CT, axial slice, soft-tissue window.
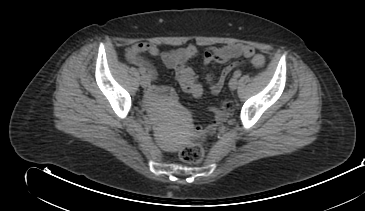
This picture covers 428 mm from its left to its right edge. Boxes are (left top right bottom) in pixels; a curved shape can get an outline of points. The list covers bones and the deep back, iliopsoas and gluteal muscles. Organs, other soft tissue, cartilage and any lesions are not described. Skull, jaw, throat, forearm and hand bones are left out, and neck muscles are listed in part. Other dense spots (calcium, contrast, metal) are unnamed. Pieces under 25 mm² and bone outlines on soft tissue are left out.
Pelvic level.
[{"structure": "left iliac bone", "location": "outline 283,55 285,78 280,95 251,126 245,127 241,119 243,105 272,81"}, {"structure": "right iliac bone", "location": "(96 43 130 117)"}, {"structure": "sacrum", "location": "(149 161 215 181)"}, {"structure": "left gluteus maximus", "location": "outline 304,129 313,130 312,138 296,149 256,158 228,173 217,171 231,155 251,142"}, {"structure": "right gluteus maximus", "location": "outline 58,108 70,111 126,140 141,155 148,172 140,173 109,151 63,130 57,122"}, {"structure": "left gluteus medius", "location": "(255 69 318 135)"}, {"structure": "right gluteus medius", "location": "outline 75,53 82,54 77,69 79,87 114,124 58,106 56,92 60,74 67,59"}, {"structure": "left gluteus minimus", "location": "outline 290,61 301,67 297,89 287,102 265,116 265,110 287,85 286,70"}, {"structure": "right gluteus minimus", "location": "outline 91,47 94,48 93,77 109,104 109,110 96,101 81,81 80,65 86,51"}, {"structure": "left iliopsoas muscle", "location": "outline 276,55 280,58 279,62 268,83 248,98 240,96 234,85 235,80 240,76 256,76 267,68"}, {"structure": "right iliopsoas muscle", "location": "(106 47 139 92)"}]